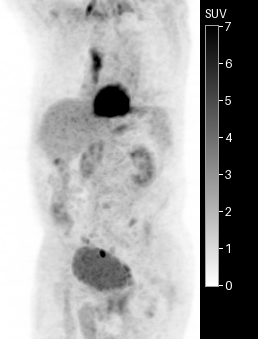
FDG PET maximum intensity projection (MIP), seen from 45° left of the front (left anterior oblique), shoulders to thighs, in inverted gray scale.
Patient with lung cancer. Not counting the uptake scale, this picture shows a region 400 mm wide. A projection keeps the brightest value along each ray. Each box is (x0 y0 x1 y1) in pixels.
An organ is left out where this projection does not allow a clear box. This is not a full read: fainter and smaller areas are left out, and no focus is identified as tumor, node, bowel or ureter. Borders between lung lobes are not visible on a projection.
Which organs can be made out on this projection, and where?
From top to bottom:
Heart: (73 65 132 119); peak above SUV 7, the top of the scale
Liver: (37 99 115 174); projected value about SUV 2.6
Stomach: (104 102 153 135); peak above SUV 7, the top of the scale
Spleen: (142 107 175 147); projected value about SUV 1.9
Right kidney: (76 130 110 183); peak SUV 3.8 in this picture
Left kidney: (124 134 162 191); peak SUV 4.7 in this picture
Urinary bladder: (70 248 131 296); peak SUV 4.9 in this picture
A focus of increased uptake lies in the lower neck, right of the midline, at (85 0 96 17); peak above SUV 7, the top of the scale. Increased uptake in the chest, right of the midline covers (89 47 103 85) (peak above SUV 7, the top of the scale). Focal uptake in the lower neck, left of the midline, at (116 1 133 15): peak SUV 4.9 in this picture. A focus of increased uptake lies in the lower neck or upper chest, near the midline, at (91 8 109 21); peak SUV 4.4 in this picture.
Further areas of uptake project over the abdomen or pelvis at (122 265 131 278) and (98 248 106 257); highest among them: peak above SUV 7, the top of the scale.